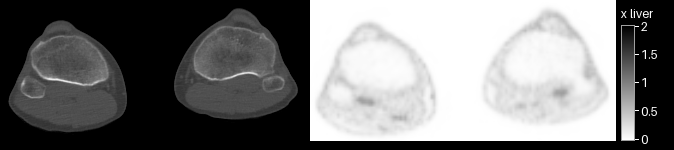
FDG PET/CT, transverse slice (bone window); CT on the left, PET in inverted gray scale on the right.
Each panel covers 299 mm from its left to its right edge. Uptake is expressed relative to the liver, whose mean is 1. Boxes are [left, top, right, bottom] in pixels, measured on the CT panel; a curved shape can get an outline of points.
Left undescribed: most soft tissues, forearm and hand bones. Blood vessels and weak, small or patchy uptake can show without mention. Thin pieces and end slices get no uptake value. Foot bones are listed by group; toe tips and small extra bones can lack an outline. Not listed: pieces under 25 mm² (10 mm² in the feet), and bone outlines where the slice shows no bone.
Level of the knees.
Left fibula, [262, 73, 284, 91], mean uptake 0.1 times the liver's. Right fibula [20, 77, 44, 98]: mean uptake 0.2 times the liver's. Left tibia [193, 26, 275, 81]: mean uptake 0.1 times the liver's. Right tibia, [31, 36, 108, 87], mean uptake 0.1 times the liver's.